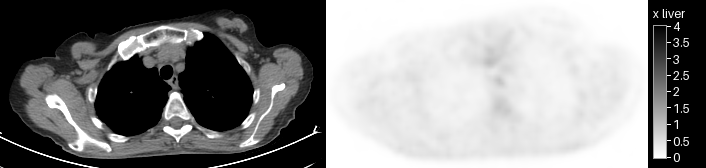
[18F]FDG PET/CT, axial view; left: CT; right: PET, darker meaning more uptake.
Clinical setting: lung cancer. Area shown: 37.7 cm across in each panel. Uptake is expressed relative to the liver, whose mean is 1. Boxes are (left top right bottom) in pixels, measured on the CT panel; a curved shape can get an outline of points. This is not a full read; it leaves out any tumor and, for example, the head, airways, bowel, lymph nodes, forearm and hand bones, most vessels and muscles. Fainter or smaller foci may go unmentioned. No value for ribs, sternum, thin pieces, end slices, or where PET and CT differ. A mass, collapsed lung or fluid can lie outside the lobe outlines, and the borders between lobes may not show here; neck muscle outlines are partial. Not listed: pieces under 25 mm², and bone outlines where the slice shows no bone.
Chest.
| Structure | Location | Uptake |
|---|---|---|
| left upper lobe | (180 34 253 130) | mean uptake 0.2 times the liver's |
| right upper lobe | (95 55 169 135) | mean uptake 0.2 times the liver's |
| left deep back muscles | (181 132 204 146) | - |
| right deep back muscles | (149 133 174 147) | mean uptake 0.4 times the liver's |
| left scapula | outline 280,84 283,84 284,87 274,94 270,109 258,123 254,135 257,140 254,143 242,145 253,133 260,117 268,109 271,103 273,86 | - |
| right scapula | outline 52,94 64,102 71,117 84,132 105,142 110,149 89,141 80,150 71,147 70,144 78,137 77,133 58,108 48,105 46,98 | - |
| sternum | (138 26 188 47) | - |
| vertebrae (parts of two levels) | (165 94 188 119) and (181 125 188 129) and (163 126 191 140) | mean uptake 0.8 times the liver's |
| right ribs | (108 44 129 69) and (89 89 96 102) and (92 118 101 127) and (111 135 127 141) | - |
| left ribs | (236 56 249 73) and (253 90 258 102) and (242 114 253 127) and (196 125 220 137) | - |